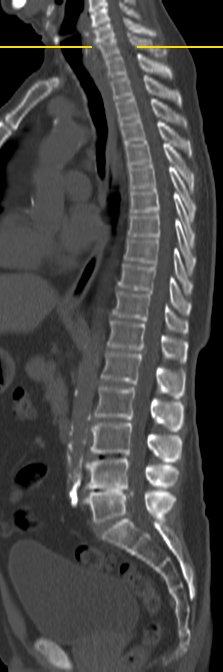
The yellow line on this side view shows where the following axial slice lies.
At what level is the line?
The line runs through the body of C7.
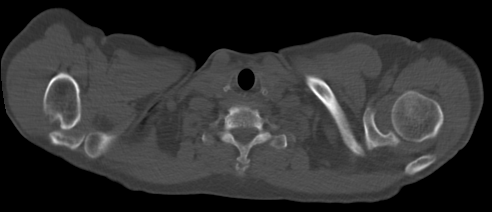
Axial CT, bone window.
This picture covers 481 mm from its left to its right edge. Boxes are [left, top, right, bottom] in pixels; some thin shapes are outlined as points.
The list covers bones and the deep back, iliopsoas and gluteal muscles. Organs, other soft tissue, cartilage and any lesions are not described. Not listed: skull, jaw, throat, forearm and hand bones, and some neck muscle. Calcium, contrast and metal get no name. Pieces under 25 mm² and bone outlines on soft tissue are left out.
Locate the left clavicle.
Outline 306,74 320,78 328,86 352,134 368,154 358,155 347,145 331,112 306,83.
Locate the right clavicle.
At [84, 132, 120, 157].
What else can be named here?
Left scapula: [364, 110, 403, 151] and [406, 154, 434, 174]
Right paraspinal muscles: [203, 144, 234, 170]
Right humerus: [43, 71, 81, 131]
Left paraspinal muscles: [251, 148, 282, 176]
Part of T1: [269, 134, 287, 148] and [203, 134, 213, 143]
Left humerus: [391, 91, 443, 142]
Right scapula: [49, 128, 87, 149]
C7: [211, 106, 263, 130] and outline 220,132 231,134 234,140 243,146 264,132 268,132 268,139 252,145 248,149 248,162 241,163 237,159 240,156 237,146 221,139 and [237, 164, 247, 173] and [271, 124, 277, 128]